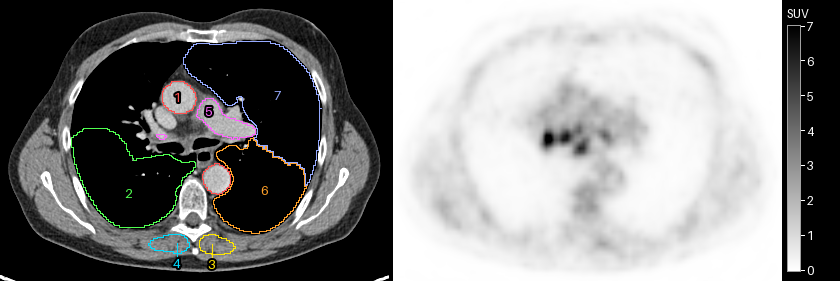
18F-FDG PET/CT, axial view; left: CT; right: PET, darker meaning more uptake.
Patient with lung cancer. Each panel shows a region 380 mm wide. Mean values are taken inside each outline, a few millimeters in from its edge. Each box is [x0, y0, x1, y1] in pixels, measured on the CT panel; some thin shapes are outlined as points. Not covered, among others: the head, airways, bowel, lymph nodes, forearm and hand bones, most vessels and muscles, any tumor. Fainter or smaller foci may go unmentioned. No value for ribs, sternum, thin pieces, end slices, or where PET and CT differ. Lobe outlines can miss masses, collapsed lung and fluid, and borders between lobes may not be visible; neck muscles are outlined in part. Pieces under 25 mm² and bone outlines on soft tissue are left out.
Thoracic level.
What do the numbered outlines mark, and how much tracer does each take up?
1: aorta, SUVmean 1.8
2: right lower lobe, SUVmean 0.2
3: left deep back muscles, SUVmean 1.7
4: right deep back muscles, SUVmean 0.9
5: pulmonary artery, SUVmean 1.9
6: left lower lobe, SUVmean 0.2
7: left upper lobe, SUVmean 0.3
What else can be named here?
Right upper lobe: [71, 41, 189, 159]; SUVmean 0.4
Left scapula: outline 342,168 347,170 347,177 330,197 325,207 316,216 297,226 299,221 316,214 320,210 328,195 337,185
Right scapula: outline 45,171 50,176 52,188 60,203 71,210 79,219 90,224 93,231 58,204 41,179 41,175
Sternum: [184, 29, 220, 41]
Vertebra: [179, 180, 206, 221] and [171, 223, 210, 239]; SUVmean 2.3
Right ribs: [70, 81, 82, 104] and [63, 128, 70, 150] and [74, 177, 89, 211]
Left ribs: [313, 72, 326, 104] and [317, 137, 326, 165] and [291, 191, 310, 225]
There is a focus of increased uptake in the chest, right of the midline (peak above SUV 7, the top of the scale), at [148, 123, 196, 155]. Focal uptake in the chest, left of the midline, next to the pulmonary artery, at [205, 131, 217, 142]: peak SUV 4.4 in this picture.